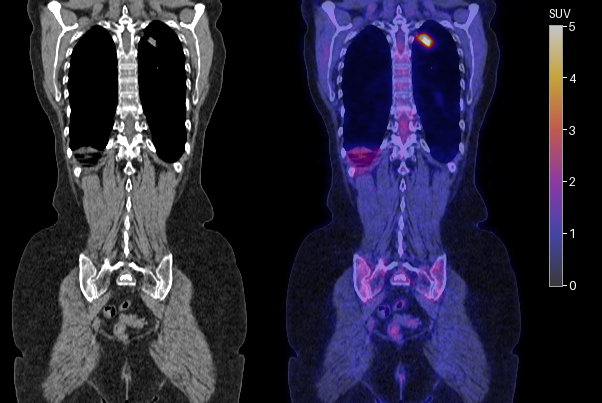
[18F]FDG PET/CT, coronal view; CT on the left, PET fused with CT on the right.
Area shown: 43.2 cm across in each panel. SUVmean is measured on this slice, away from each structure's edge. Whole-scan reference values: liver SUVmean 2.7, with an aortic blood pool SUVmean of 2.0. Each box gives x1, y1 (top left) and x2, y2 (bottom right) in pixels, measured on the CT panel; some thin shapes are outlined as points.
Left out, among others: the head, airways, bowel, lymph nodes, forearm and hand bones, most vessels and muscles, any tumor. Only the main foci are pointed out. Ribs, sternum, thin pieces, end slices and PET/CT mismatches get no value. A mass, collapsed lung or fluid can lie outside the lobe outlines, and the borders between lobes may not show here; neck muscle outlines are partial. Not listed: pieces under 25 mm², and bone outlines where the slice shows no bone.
The plane lies in the back part of the trunk.
[{"structure": "lower lobe of the left lung", "location": "x1=138 y1=39 x2=185 y2=162", "uptake": "mean SUV 0.5, well below the liver"}, {"structure": "lower lobe of the right lung", "location": "x1=67 y1=58 x2=116 y2=149", "uptake": "mean SUV 0.5, well below the liver"}, {"structure": "upper lobe of the left lung", "location": "x1=142 y1=21 x2=184 y2=61", "uptake": "mean SUV 0.5 away from the focus, well below the liver"}, {"structure": "upper lobe of the right lung", "location": "x1=69 y1=26 x2=115 y2=70", "uptake": "mean SUV 0.5, well below the liver"}, {"structure": "left paraspinal muscles", "location": "x1=130 y1=161 x2=171 y2=260 and x1=128 y1=0 x2=143 y2=20", "uptake": "mean SUV 0.9"}, {"structure": "right paraspinal muscles", "location": "x1=84 y1=163 x2=125 y2=260 and x1=106 y1=0 x2=120 y2=21", "uptake": "mean SUV 0.9"}, {"structure": "left gluteus maximus", "location": "x1=153 y1=270 x2=210 y2=398", "uptake": "mean SUV 0.8"}, {"structure": "right gluteus maximus", "location": "x1=49 y1=268 x2=97 y2=396", "uptake": "mean SUV 0.8"}, {"structure": "left iliac bone", "location": "x1=156 y1=253 x2=172 y2=299", "uptake": "mean SUV 1.6"}, {"structure": "right iliac bone", "location": "x1=79 y1=253 x2=94 y2=301", "uptake": "mean SUV 1.6"}, {"structure": "sacrum", "location": "outline 105,261 108,261 110,266 113,266 118,261 122,263 111,270 104,283 105,290 97,297 92,279 98,275 101,264 and outline 130,262 134,262 140,268 146,266 157,279 158,286 155,289 155,297 144,291 144,274 139,269 134,269 and x1=116 y1=274 x2=134 y2=284", "uptake": "mean SUV 1.4"}, {"structure": "left scapula", "location": "outline 196,4 202,4 203,6 203,8 202,9 202,12 198,20 196,22 196,23 194,24 194,27 193,28 194,35 196,37 196,42 197,43 197,46 198,47 198,57 199,58 199,74 198,75 198,78 196,81 196,87 197,88 197,100 196,102 194,102 194,97 196,97 197,96 197,90 195,89 195,84 196,83 196,79 197,78 197,73 198,72 198,58 197,57 197,51 196,50 196,47 195,46 195,37 193,35 190,29 188,29 187,27 182,27 182,26 180,25 180,24 190,24 191,23 191,22 194,18 194,15 195,14 195,6", "uptake": "mean SUV 1.0"}, {"structure": "right scapula", "location": "outline 53,0 59,4 59,16 64,25 72,26 76,24 74,29 65,31 59,37 53,75 56,91 59,94 57,100 53,83 53,71 57,39 62,28 52,11 49,10 48,4", "uptake": "mean SUV 1.1"}, {"structure": "vertebrae (parts of 17 levels)", "location": "x1=123 y1=6 x2=127 y2=14 and x1=118 y1=15 x2=131 y2=23 and x1=109 y1=22 x2=123 y2=33 and x1=128 y1=22 x2=139 y2=33 and x1=118 y1=34 x2=123 y2=53 and x1=130 y1=34 x2=134 y2=51 and x1=118 y1=52 x2=136 y2=66 and x1=118 y1=67 x2=136 y2=80 and x1=118 y1=81 x2=137 y2=93 and x1=119 y1=94 x2=138 y2=108 and x1=120 y1=109 x2=138 y2=119 and x1=135 y1=122 x2=139 y2=130 and x1=118 y1=124 x2=123 y2=132 and x1=114 y1=135 x2=144 y2=158 and x1=115 y1=154 x2=119 y2=160 and x1=138 y1=156 x2=141 y2=162 and x1=124 y1=161 x2=134 y2=173 and x1=126 y1=178 x2=131 y2=190 and x1=126 y1=197 x2=130 y2=209 and x1=124 y1=216 x2=129 y2=228 and x1=124 y1=231 x2=127 y2=243 and x1=124 y1=246 x2=128 y2=254", "uptake": "mean SUV 1.4"}, {"structure": "right ribs", "location": "x1=100 y1=22 x2=102 y2=25 and x1=104 y1=22 x2=107 y2=27 and x1=70 y1=34 x2=80 y2=42 and x1=112 y1=36 x2=116 y2=42 and x1=65 y1=49 x2=70 y2=57 and x1=64 y1=64 x2=68 y2=70 and x1=63 y1=77 x2=66 y2=83 and x1=64 y1=90 x2=67 y2=96 and x1=67 y1=107 x2=69 y2=117 and x1=116 y1=107 x2=118 y2=113 and x1=114 y1=122 x2=118 y2=128 and x1=64 y1=127 x2=67 y2=136 and x1=107 y1=139 x2=113 y2=149 and x1=67 y1=148 x2=70 y2=158 and x1=74 y1=169 x2=78 y2=175"}, {"structure": "left ribs", "location": "x1=167 y1=21 x2=178 y2=29 and x1=141 y1=22 x2=146 y2=27 and x1=134 y1=36 x2=138 y2=42 and x1=178 y1=36 x2=186 y2=44 and x1=184 y1=49 x2=188 y2=57 and x1=185 y1=64 x2=190 y2=72 and x1=187 y1=79 x2=190 y2=89 and x1=186 y1=99 x2=188 y2=110 and x1=139 y1=105 x2=141 y2=113 and x1=186 y1=120 x2=190 y2=130 and x1=140 y1=122 x2=145 y2=128 and x1=145 y1=139 x2=154 y2=151 and x1=185 y1=144 x2=188 y2=155 and x1=175 y1=163 x2=181 y2=171"}]
There is a focus of increased uptake at the edge of the upper lobe of the left lung (peak above the display maximum of SUV 5), at x1=144 y1=34 x2=157 y2=46.